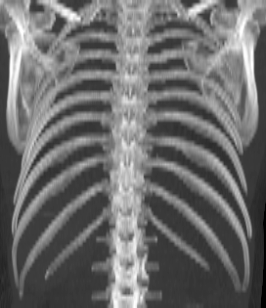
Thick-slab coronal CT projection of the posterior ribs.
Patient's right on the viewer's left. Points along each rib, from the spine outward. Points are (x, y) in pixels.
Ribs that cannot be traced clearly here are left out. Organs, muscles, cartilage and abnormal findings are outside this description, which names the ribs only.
Right 2nd rib: (105, 9) (84, 10) (64, 28)
Right 3rd rib: (105, 18)
Right 4th rib: (103, 37) (83, 37)
Right 5th rib: (103, 54) (82, 55)
Right 6th rib: (101, 74) (80, 76) (58, 92)
Right 7th rib: (100, 96) (79, 97) (57, 108)
Right 8th rib: (99, 116) (78, 118) (57, 130)
Right 9th rib: (98, 139) (77, 143) (56, 154)
Right 10th rib: (97, 159) (76, 169) (55, 186)
Right 11th rib: (96, 188) (76, 203) (55, 224)
Right 12th rib: (97, 222) (77, 242) (56, 262)
Left 2nd rib: (184, 7) (204, 22)
Left 3rd rib: (163, 18) (184, 22)
Left 4th rib: (162, 37) (183, 32)
Left 5th rib: (161, 55) (181, 52)
Left 6th rib: (159, 74) (180, 72)
Left 7th rib: (158, 95) (179, 93) (199, 100)
Left 8th rib: (157, 114) (178, 114) (199, 124)
Left 9th rib: (156, 141) (177, 143) (198, 154)
Left 10th rib: (156, 162) (176, 168) (196, 183)
Left 11th rib: (155, 189) (176, 202) (197, 220)
Left 12th rib: (155, 221) (176, 241) (196, 257)